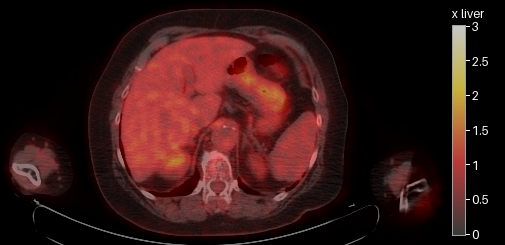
FDG PET/CT, transverse slice; fused image.
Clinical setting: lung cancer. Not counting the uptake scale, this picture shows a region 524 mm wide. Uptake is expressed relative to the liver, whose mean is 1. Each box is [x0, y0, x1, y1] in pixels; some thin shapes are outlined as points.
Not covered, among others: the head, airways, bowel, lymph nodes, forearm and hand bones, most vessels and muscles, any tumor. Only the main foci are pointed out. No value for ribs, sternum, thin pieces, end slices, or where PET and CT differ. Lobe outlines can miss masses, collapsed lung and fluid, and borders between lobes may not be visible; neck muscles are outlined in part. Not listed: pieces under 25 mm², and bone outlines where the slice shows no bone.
Level of the lung bases and upper abdomen.
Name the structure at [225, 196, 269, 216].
Left paraspinal muscles, about 0.3 x liver.
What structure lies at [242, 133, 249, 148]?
Left adrenal.
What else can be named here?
Stomach with its contents: [224, 55, 285, 132]; about 1.2 x liver
Right ribs: [122, 86, 128, 97] and [115, 113, 119, 123] and [117, 149, 123, 166] and [191, 181, 202, 194] and [141, 190, 154, 199]
Portal or splenic vein: [185, 69, 193, 96]
Left humerus: [400, 191, 407, 209] and [407, 180, 423, 187]
Lower lobe of the left lung: [238, 182, 253, 192]
Left ribs: [312, 88, 318, 100] and [317, 115, 321, 125] and [310, 150, 317, 167] and [233, 180, 238, 189] and [273, 192, 286, 200]
Right adrenal: [187, 131, 196, 145]
Spleen: [269, 111, 316, 181]; about 0.8 x liver
Liver: [121, 37, 253, 181]; mean uptake on this slice 1.0 times the whole liver's mean
Aorta: [212, 126, 236, 149]; about 0.8 x liver
Right paraspinal muscles: [159, 197, 213, 219]; about 0.4 x liver
IVC: [190, 117, 208, 130]
Right kidney: [159, 150, 189, 178]
Right humerus: [12, 163, 40, 185]; about 0.2 x liver
Lower lobe of the right lung: outline 196,173 198,174 198,178 193,189 188,194 168,194 188,182
Left kidney: [247, 154, 264, 177]
Vertebra: [202, 151, 232, 202]; about 0.8 x liver